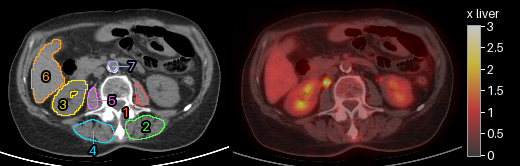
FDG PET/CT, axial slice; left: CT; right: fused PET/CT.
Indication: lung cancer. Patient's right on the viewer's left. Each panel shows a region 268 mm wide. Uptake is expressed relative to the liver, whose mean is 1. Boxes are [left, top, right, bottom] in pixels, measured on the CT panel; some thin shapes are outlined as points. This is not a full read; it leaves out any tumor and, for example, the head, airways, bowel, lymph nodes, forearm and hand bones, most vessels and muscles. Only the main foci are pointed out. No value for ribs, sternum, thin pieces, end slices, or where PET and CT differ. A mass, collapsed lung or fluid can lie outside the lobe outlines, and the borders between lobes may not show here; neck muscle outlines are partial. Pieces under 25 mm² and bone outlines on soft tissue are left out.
Abdominal level.
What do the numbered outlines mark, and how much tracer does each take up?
1: left psoas
2: left deep back muscles, mean uptake 0.4 times the liver's
3: right kidney, mean uptake 1.3 times the liver's
4: right deep back muscles, mean uptake 0.4 times the liver's
5: right psoas
6: liver, mean uptake on this slice 1.0 times the whole liver's mean
7: aorta
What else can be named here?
Left kidney: [147, 75, 179, 106]; mean uptake 1.1 times the liver's
Pancreas: [80, 57, 99, 68]
Inferior vena cava: [94, 67, 103, 75]
Vertebrae (parts of two levels): outline 112,76 124,76 132,90 132,103 149,111 140,111 130,116 123,109 117,116 110,110 106,113 105,120 96,114 86,115 87,111 94,111 102,106 101,86 and [106, 115, 112, 120] and [115, 125, 123, 137]; mean uptake 0.6 times the liver's
Increased uptake in or close to the right kidney lies at [91, 79, 97, 85]; peak above 3 times the liver's mean, the top of the scale.